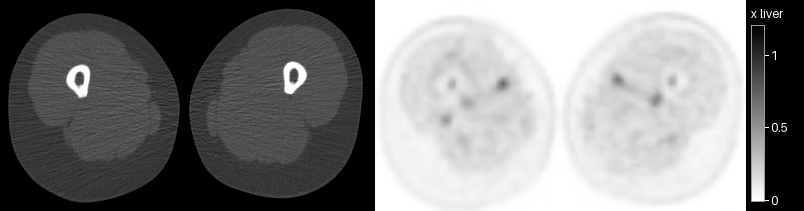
18F-FDG PET/CT, transverse slice (bone window); left: CT; right: PET, darker meaning more uptake.
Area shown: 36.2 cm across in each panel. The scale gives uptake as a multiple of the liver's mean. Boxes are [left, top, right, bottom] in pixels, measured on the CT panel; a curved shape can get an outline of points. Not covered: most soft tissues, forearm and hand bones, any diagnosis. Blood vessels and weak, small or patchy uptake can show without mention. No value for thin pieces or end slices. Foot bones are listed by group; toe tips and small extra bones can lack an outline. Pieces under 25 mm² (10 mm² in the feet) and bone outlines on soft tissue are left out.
Thighs.
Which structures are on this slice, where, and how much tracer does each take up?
Left femur, [282, 60, 307, 94], mean uptake 0.2 times the liver's. Right femur [65, 63, 90, 98]: mean uptake 0.2 times the liver's.